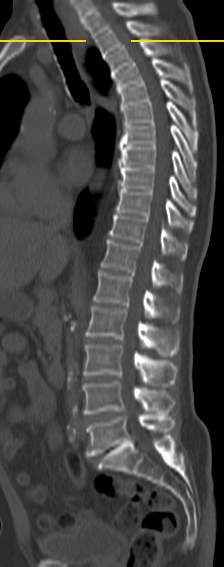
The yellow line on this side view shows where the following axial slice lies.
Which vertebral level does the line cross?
The line crosses the T2 vertebral body.
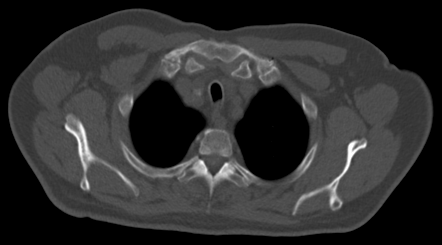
CT, axial slice, bone window.
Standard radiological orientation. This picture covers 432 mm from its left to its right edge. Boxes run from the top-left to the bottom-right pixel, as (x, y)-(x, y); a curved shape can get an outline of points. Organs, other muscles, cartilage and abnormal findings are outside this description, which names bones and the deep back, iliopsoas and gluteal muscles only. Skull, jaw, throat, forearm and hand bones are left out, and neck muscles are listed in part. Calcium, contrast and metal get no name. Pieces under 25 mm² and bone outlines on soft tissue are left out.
[{"structure": "T2 vertebra", "location": "(201, 129)-(230, 156)"}, {"structure": "part of T3", "location": "outline (198, 160) (203, 161) (211, 177) (224, 163) (229, 163) (235, 173) (243, 177) (246, 187) (222, 179) (210, 191) (210, 183) (203, 174) (179, 180) (178, 177)"}, {"structure": "left 1st rib", "location": "(259, 60)-(278, 85)"}, {"structure": "left 2nd rib", "location": "(302, 95)-(317, 119)"}, {"structure": "left 3rd rib", "location": "(290, 144)-(317, 182) and (233, 160)-(263, 184)"}, {"structure": "right 1st rib", "location": "(159, 51)-(180, 77)"}, {"structure": "right 2nd rib", "location": "(119, 95)-(132, 116)"}, {"structure": "right 3rd rib", "location": "outline (121, 141) (134, 157) (154, 169) (173, 168) (194, 156) (195, 160) (174, 176) (148, 176) (127, 159)"}, {"structure": "sternum", "location": "(188, 40)-(246, 62)"}, {"structure": "left clavicle", "location": "(231, 60)-(253, 78)"}, {"structure": "right clavicle", "location": "(184, 57)-(203, 72)"}, {"structure": "left scapula", "location": "outline (362, 137) (366, 145) (352, 157) (337, 187) (341, 205) (337, 209) (330, 208) (327, 195) (320, 193) (304, 200) (294, 211) (302, 194) (319, 187) (314, 184) (331, 181) (341, 171) (348, 143)"}, {"structure": "right scapula", "location": "outline (68, 114) (80, 119) (93, 150) (107, 162) (119, 165) (125, 177) (137, 185) (137, 194) (101, 162) (92, 164) (88, 170) (89, 189) (81, 187) (82, 167) (77, 142) (64, 127)"}, {"structure": "left deep back muscles", "location": "(216, 183)-(247, 210)"}, {"structure": "right deep back muscles", "location": "(173, 178)-(206, 205)"}]